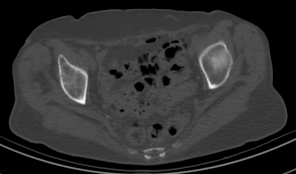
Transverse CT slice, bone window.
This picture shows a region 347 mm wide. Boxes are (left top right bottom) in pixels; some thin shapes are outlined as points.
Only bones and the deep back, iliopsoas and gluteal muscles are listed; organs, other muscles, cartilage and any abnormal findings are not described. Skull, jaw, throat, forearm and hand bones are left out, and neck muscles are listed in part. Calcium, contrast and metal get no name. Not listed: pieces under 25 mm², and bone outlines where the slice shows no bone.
Pelvic level.
Structures:
Left ilium and acetabulum: (199 40 232 89)
Right ilium and acetabulum: (58 55 87 104)
Sacrum: (143 148 164 158) and (172 142 180 146) and (129 149 136 153)
Left gluteus maximus: outline 258,79 259,82 244,108 236,116 202,140 187,142 188,133 200,119 231,94
Right gluteus maximus: outline 30,102 56,107 101,128 119,142 125,151 116,151 49,127
Left gluteus medius: (240 34 263 83)
Right gluteus medius: (19 57 50 103)
Left gluteus minimus: (227 33 243 83)
Right gluteus minimus: outline 43,52 48,54 50,70 65,97 52,90 40,71 39,62
Left iliopsoas: (196 23 226 49)
Right iliopsoas: (54 42 88 68)